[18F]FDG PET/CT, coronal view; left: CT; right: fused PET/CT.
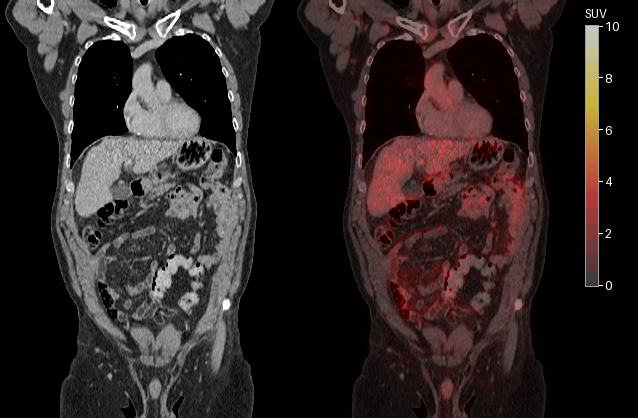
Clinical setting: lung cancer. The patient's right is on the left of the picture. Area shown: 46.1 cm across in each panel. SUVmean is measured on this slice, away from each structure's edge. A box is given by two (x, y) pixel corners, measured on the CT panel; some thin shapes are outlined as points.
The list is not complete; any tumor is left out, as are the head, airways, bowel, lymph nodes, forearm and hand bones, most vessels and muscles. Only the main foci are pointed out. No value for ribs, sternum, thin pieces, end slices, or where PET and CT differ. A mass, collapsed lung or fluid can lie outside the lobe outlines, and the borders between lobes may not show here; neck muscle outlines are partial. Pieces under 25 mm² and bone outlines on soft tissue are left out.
The plane lies in the front part of the trunk.
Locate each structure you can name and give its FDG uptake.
Anatomy and uptake:
- Gallbladder: (111, 186)-(129, 198); SUVmean 1.1
- Liver: (74, 137)-(181, 216); SUVmean 2.1
- Left lower lobe: (202, 118)-(235, 155); SUVmean 0.2
- Right lower lobe: outline (101, 124) (119, 127) (124, 129) (125, 132) (122, 134) (104, 134) (90, 141) (71, 164) (71, 142) (73, 141) (71, 137) (74, 137) (87, 127) (100, 126); SUVmean 0.3
- Right middle lobe: (71, 94)-(127, 136); SUVmean 0.3
- Left upper lobe: (155, 34)-(230, 134); SUVmean 0.3
- Right upper lobe: (74, 41)-(131, 102); SUVmean 0.3
- Pancreas: (148, 182)-(174, 198)
- Stomach: (176, 137)-(211, 170) and (143, 165)-(170, 190); SUVmean 1.0
- Right thyroid lobe: (140, 7)-(143, 16)
- Myocardium: (157, 99)-(201, 138); SUVmean 1.2
- Right atrium: (120, 92)-(150, 134); SUVmean 1.3
- Left ventricle: (169, 105)-(194, 134); SUVmean 1.4
- Right ventricle: (140, 109)-(166, 140); SUVmean 1.5
- Aorta: (132, 64)-(157, 106); SUVmean 1.9
- Portal and splenic vein: (124, 159)-(131, 168)
- Main pulmonary artery: (155, 79)-(170, 102); SUVmean 1.6
- Left ilium: (223, 300)-(228, 308)
- Left clavicle: (156, 9)-(179, 36); SUVmean 1.2
- Right clavicle: (104, 17)-(134, 38); SUVmean 0.8
- Right humerus: (37, 0)-(53, 12); SUVmean 0.5
- Right ribs: (103, 34)-(119, 40) and (85, 41)-(91, 48) and (75, 56)-(80, 65) and (71, 75)-(76, 81) and (70, 96)-(73, 106) and (68, 122)-(72, 132) and (66, 156)-(70, 166) and (65, 180)-(69, 188)
- Left ribs: (176, 30)-(190, 35) and (202, 34)-(209, 40) and (215, 47)-(221, 55) and (222, 67)-(227, 76) and (228, 92)-(232, 100) and (232, 118)-(237, 130) and (236, 152)-(239, 166)